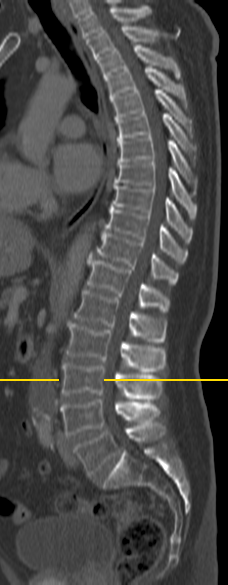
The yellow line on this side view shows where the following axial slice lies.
The line crosses the L3 vertebral body.
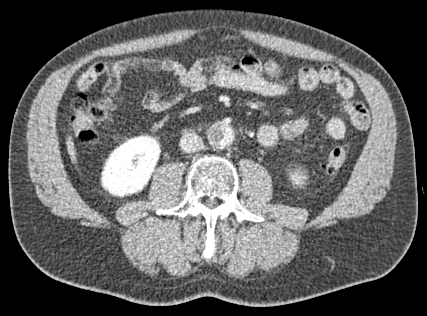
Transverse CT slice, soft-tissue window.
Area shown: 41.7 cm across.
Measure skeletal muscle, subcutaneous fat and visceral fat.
Subcutaneous fat: 285 cm², mean density -105 HU
Visceral fat: 234 cm²
Skeletal muscle: 229 cm², mean density 45 HU